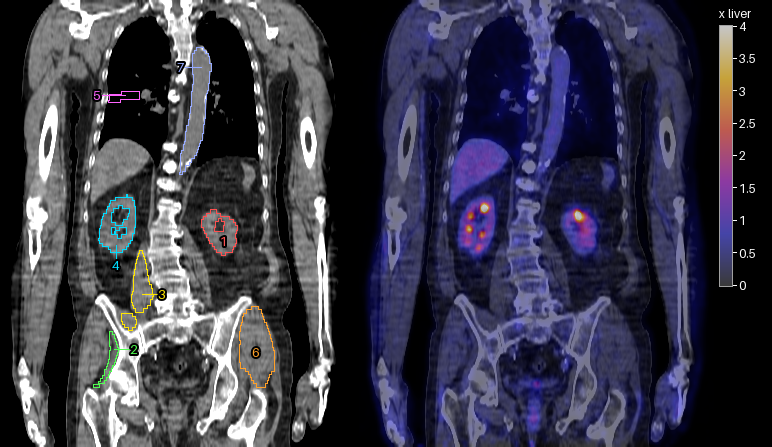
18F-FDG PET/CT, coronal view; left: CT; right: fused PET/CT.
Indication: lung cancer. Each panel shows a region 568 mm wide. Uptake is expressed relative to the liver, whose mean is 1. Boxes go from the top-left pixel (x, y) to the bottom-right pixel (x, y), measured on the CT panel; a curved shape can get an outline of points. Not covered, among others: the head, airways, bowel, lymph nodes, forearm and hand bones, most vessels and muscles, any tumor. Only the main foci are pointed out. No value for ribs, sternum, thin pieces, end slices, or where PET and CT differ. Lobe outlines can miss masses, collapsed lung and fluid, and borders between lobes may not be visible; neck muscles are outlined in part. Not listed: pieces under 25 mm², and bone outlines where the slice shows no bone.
The plane lies in the back part of the trunk.
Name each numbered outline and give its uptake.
1: left kidney, mean uptake 1.2 times the liver's
2: right gluteus minimus
3: right iliopsoas, mean uptake 0.2 times the liver's
4: right kidney, mean uptake 1.4 times the liver's
5: right middle lobe
6: left gluteus medius, mean uptake 0.3 times the liver's
7: aorta, mean uptake 0.8 times the liver's
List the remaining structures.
Liver: (91, 138) to (149, 202); mean uptake on this slice 1.1 times the whole liver's mean
Left lower lobe: (198, 75) to (257, 165); mean uptake 0.3 times the liver's
Right lower lobe: (99, 94) to (167, 165) and (159, 72) to (169, 83) and (151, 84) to (154, 87); mean uptake 0.3 times the liver's
Left upper lobe: (197, 13) to (252, 83); mean uptake 0.3 times the liver's
Right upper lobe: (108, 19) to (169, 93); mean uptake 0.3 times the liver's
Spleen: (241, 163) to (255, 190); mean uptake 0.6 times the liver's
Right gluteus medius: (78, 306) to (105, 393); mean uptake 0.4 times the liver's
Left psoas: (181, 231) to (209, 296); mean uptake 0.2 times the liver's
Left ilium, acetabulum and ischium: outline (240, 297) (250, 297) (250, 305) (247, 305) (244, 312) (239, 316) (233, 331) (230, 347) (230, 365) (237, 378) (237, 390) (230, 402) (227, 403) (223, 418) (214, 418) (213, 421) (209, 422) (206, 430) (203, 433) (199, 433) (196, 427) (197, 422) (199, 419) (208, 419) (210, 415) (219, 365) (216, 356) (210, 352) (216, 333) (217, 316) (220, 313) (227, 313) (228, 309) (234, 306); mean uptake 0.3 times the liver's
Right ilium and acetabulum: outline (102, 294) (114, 306) (117, 321) (122, 328) (125, 328) (126, 331) (137, 331) (139, 328) (140, 331) (143, 352) (138, 356) (136, 363) (138, 405) (129, 405) (128, 402) (124, 402) (124, 397) (127, 393) (124, 384) (109, 377) (110, 372) (116, 365) (120, 347) (115, 331) (104, 315) (103, 309) (100, 305) (97, 305) (97, 297) (101, 297); mean uptake 0.3 times the liver's
Right inferior pubic (ischiopubic) ramus and ischium: (145, 416) to (153, 430)
Sacrum: (140, 313) to (216, 352); mean uptake 0.5 times the liver's
Left femur: (228, 391) to (265, 446); mean uptake 0.1 times the liver's
Right femur: (82, 378) to (127, 446); mean uptake 0.2 times the liver's
Left humerus: (300, 116) to (316, 168) and (315, 197) to (324, 208); mean uptake 0.2 times the liver's
Right humerus: (38, 103) to (56, 183) and (27, 194) to (47, 224); mean uptake 0.2 times the liver's
Left scapula: outline (248, 0) (262, 0) (262, 5) (261, 6) (262, 15) (264, 16) (265, 21) (267, 22) (268, 25) (270, 25) (271, 28) (277, 28) (275, 37) (271, 37) (270, 40) (269, 40) (269, 38) (267, 37) (266, 33) (265, 22) (263, 21) (263, 16) (260, 15) (259, 12) (257, 12) (256, 8) (251, 8) (250, 5) (246, 5) and (228, 0) to (243, 2); mean uptake 0.2 times the liver's
Right scapula: (62, 0) to (109, 40) and (115, 9) to (124, 12); mean uptake 0.3 times the liver's
Vertebrae (parts of 13 levels): (150, 0) to (170, 12) and (180, 0) to (201, 8) and (165, 9) to (191, 33) and (173, 31) to (191, 49) and (176, 47) to (191, 62) and (176, 63) to (188, 80) and (177, 78) to (182, 80) and (173, 97) to (177, 99) and (163, 184) to (172, 190) and (161, 200) to (172, 202) and (174, 203) to (179, 205) and (154, 206) to (177, 227) and (148, 228) to (179, 252) and (150, 253) to (183, 277) and (156, 275) to (189, 299) and (156, 297) to (202, 315); mean uptake 0.5 times the liver's
Right ribs: (140, 3) to (148, 12) and (157, 16) to (162, 21) and (115, 28) to (122, 37) and (106, 50) to (110, 58) and (103, 69) to (107, 80) and (101, 94) to (107, 102) and (97, 113) to (103, 121) and (94, 131) to (99, 143) and (89, 156) to (93, 168) and (85, 181) to (89, 190) and (84, 213) to (86, 221)
Left ribs: (195, 13) to (201, 18) and (230, 19) to (239, 27) and (245, 41) to (250, 49) and (251, 63) to (256, 71) and (254, 84) to (259, 93) and (256, 106) to (262, 115) and (258, 122) to (263, 133) and (258, 144) to (262, 158) and (263, 175) to (267, 187) and (263, 209) to (268, 221)
On PET there is increased uptake at (214, 209) to (227, 221), in or next to the left kidney (peak over 4 x liver, where the scale ends). Increased uptake in or close to the right kidney lies at (106, 225) to (113, 233), (120, 231) to (126, 237) and (121, 203) to (130, 212); brightest of these: peak over 4 x liver, where the scale ends.